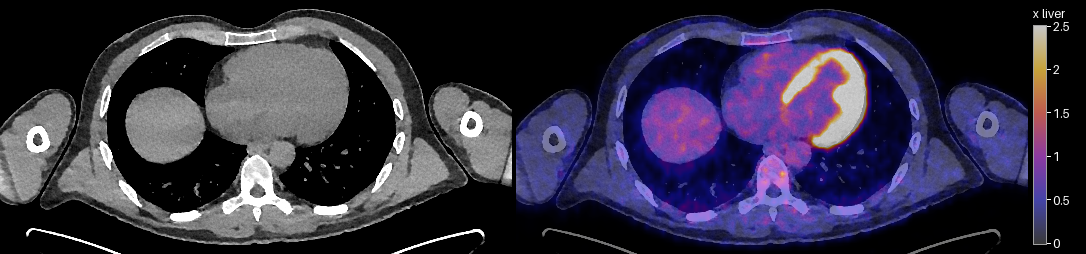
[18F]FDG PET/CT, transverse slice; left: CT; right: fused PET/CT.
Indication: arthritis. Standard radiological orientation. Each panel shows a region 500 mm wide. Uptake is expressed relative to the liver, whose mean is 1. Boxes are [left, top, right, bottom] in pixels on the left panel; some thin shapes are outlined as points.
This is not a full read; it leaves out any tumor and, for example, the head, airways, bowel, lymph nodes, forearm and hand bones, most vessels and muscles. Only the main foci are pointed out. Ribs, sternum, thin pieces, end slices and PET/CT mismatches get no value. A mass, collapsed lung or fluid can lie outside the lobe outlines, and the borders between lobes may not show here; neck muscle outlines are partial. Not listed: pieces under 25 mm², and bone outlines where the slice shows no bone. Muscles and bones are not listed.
Lower chest and upper abdomen.
Outlined structures:
- Liver: [124, 85, 205, 164]; mean uptake on this slice 0.9 times the whole liver's mean
- Left lower lobe: [281, 121, 395, 206]; mean uptake 0.3 times the liver's
- Right lower lobe: [107, 99, 246, 212]; mean uptake 0.3 times the liver's
- Right middle lobe: [109, 38, 232, 103]; mean uptake 0.2 times the liver's
- Left upper lobe: [332, 41, 395, 126]; mean uptake 0.2 times the liver's
- Myocardium: outline 314,50 330,51 344,66 348,98 336,129 317,141 306,142 301,141 298,134 319,131 331,121 337,110 340,82 331,62 322,56 311,59 263,104 263,96 284,68; above 2.5 times the liver's mean, the top of the scale
- Left atrium: [252, 111, 296, 138]; mean uptake 0.9 times the liver's
- Right atrium: [204, 83, 259, 136]; mean uptake 0.8 times the liver's
- Left ventricle: [264, 57, 339, 133]; mean uptake 1.5 times the liver's
- Right ventricle: [226, 43, 313, 101]; mean uptake 0.8 times the liver's
- Aorta: [270, 142, 295, 166]; mean uptake 0.9 times the liver's